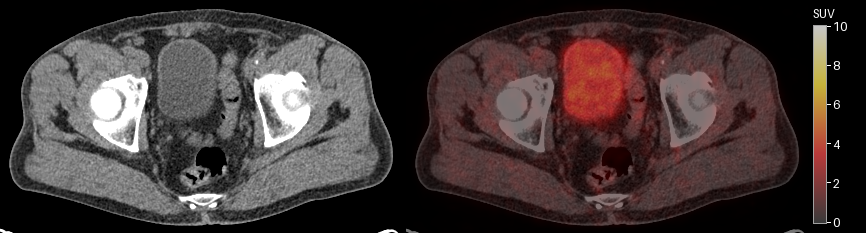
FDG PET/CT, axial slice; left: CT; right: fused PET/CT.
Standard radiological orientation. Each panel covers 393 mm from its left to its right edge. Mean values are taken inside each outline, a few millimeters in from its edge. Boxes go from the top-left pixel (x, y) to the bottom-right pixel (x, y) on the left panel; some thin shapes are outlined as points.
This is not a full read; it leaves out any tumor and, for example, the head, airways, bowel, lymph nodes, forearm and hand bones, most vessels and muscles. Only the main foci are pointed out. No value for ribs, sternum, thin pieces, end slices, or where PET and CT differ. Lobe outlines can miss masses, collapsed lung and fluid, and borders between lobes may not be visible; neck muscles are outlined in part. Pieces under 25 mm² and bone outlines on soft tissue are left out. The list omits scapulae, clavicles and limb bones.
Pelvis.
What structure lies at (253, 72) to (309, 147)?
Left hip bone, SUVmean 0.4.
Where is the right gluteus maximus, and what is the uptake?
At (28, 142) to (175, 212); SUVmean 0.8.
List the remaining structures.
Right gluteus medius: (28, 85) to (66, 139); SUVmean 0.8
Left iliac artery: (255, 49) to (264, 62)
Left iliac vein: (244, 57) to (257, 78)
Sacrum: (179, 194) to (221, 207)
Left gluteus minimus: (302, 63) to (335, 136); SUVmean 0.8
Left gluteus medius: (324, 68) to (365, 138); SUVmean 0.8
Right hip bone: (95, 74) to (148, 151); SUVmean 0.4
Right gluteus minimus: outline (67, 92) (100, 138) (88, 138) (70, 124) (61, 104); SUVmean 1.1
Right iliopsoas: (78, 43) to (134, 75); SUVmean 0.8
Left iliopsoas: (261, 40) to (317, 71); SUVmean 0.6
Left gluteus maximus: (233, 132) to (374, 207); SUVmean 0.7
Right iliac vein: (135, 51) to (149, 67)
Right iliac artery: (124, 46) to (135, 56)
There is also increased uptake at (179, 61) to (207, 77), (162, 79) to (183, 102), (174, 61) to (177, 68) and (207, 92) to (211, 97) (highest among them: peak SUV 4.7 in this picture).